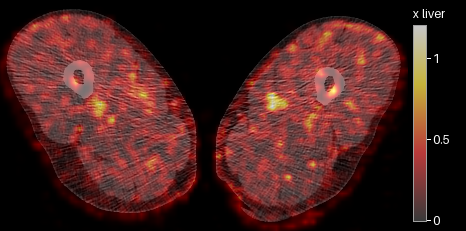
18F-FDG PET/CT, axial view; PET fused with CT.
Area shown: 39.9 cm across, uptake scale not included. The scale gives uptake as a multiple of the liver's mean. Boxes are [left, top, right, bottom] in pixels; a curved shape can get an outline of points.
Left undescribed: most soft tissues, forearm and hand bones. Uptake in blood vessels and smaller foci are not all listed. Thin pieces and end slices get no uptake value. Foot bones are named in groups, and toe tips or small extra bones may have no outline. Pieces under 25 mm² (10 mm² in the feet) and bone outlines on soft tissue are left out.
The slice passes through the thighs.
The left femur is at [314, 67, 344, 105], mean uptake 0.3 times the liver's. Right femur [63, 59, 94, 98]: mean uptake 0.2 times the liver's.